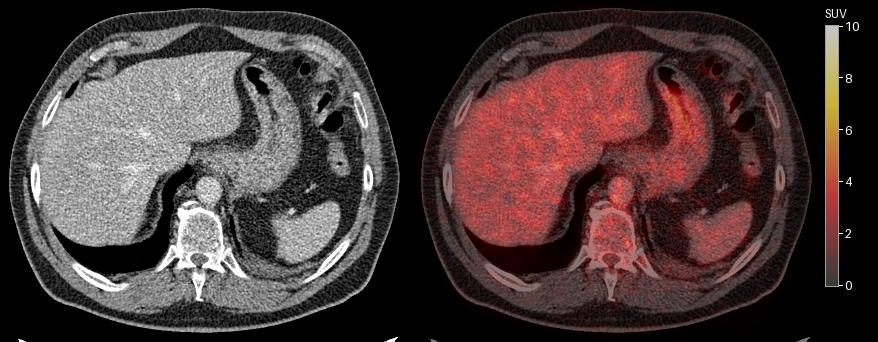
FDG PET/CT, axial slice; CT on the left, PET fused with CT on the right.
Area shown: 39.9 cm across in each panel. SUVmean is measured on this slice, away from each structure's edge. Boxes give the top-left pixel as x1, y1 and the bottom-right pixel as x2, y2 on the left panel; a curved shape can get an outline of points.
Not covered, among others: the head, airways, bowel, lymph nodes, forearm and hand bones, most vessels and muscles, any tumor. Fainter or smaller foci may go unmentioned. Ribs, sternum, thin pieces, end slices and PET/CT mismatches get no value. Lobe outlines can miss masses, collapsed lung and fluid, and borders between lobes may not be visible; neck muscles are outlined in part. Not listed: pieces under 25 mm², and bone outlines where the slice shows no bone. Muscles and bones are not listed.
Lower chest and upper abdomen.
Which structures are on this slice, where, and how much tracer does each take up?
Liver, x1=40 y1=50 x2=250 y2=245, SUVmean about 2.7. Right lower lobe, outline 186,166 190,167 190,174 171,196 167,245 153,265 124,272 98,271 75,259 58,239 55,232 86,247 130,246 147,240 154,234 162,217 166,183, SUVmean about 0.5. The spleen is at x1=271 y1=201 x2=339 y2=262, SUVmean about 1.9. The stomach is at x1=211 y1=63 x2=302 y2=192, SUVmean about 2.4; within 1 cm of its outline or inside it: peak SUV 4.5 in this picture. The aorta is at x1=195 y1=176 x2=222 y2=203, SUVmean about 2.7. Inferior vena cava, x1=152 y1=153 x2=181 y2=172, SUVmean about 2.5.